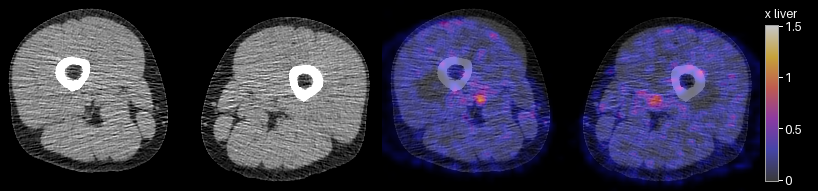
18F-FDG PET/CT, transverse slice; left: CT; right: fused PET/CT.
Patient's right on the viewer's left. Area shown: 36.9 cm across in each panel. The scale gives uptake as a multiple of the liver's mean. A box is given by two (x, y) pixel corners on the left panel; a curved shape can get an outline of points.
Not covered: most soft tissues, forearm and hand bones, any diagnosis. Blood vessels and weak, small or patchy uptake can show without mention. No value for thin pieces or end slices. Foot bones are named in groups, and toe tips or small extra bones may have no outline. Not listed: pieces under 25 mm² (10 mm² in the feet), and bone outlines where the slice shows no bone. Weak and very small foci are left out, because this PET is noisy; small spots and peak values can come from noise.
Thighs.
On this slice:
- Left femur: (289, 64)-(323, 101); mean uptake 0.2 times the liver's
- Right femur: (55, 56)-(90, 91); mean uptake 0.2 times the liver's